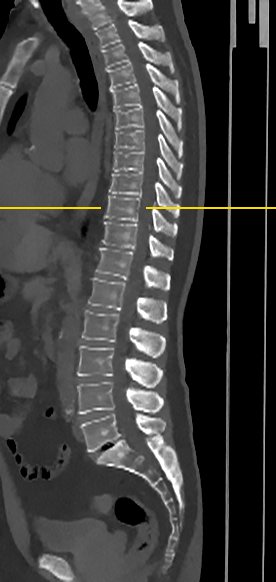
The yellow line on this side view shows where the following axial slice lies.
The line crosses the T10 vertebral body.
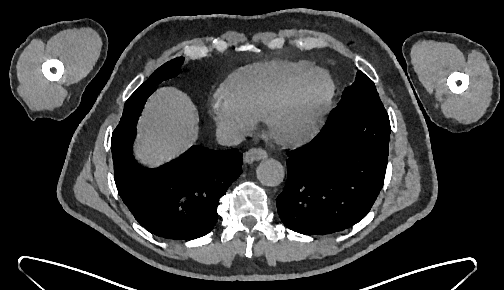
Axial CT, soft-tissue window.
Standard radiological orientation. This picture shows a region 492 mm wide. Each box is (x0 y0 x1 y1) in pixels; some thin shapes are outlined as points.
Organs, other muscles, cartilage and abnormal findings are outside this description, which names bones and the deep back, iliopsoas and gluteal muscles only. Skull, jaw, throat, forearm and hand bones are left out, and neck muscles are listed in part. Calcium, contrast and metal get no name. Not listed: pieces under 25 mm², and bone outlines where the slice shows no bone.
| Structure | Location |
|---|---|
| part of T9 | (245 239 252 257) |
| T10 | (221 183 279 241) |
| left rib 6 | (355 56 377 81) |
| left rib 7 | (387 107 396 130) |
| left rib 8 | (384 162 391 189) |
| left rib 9 | (337 211 374 240) |
| left rib 10 | (287 230 314 241) and (273 225 284 236) and (268 214 271 223) |
| right rib 6 | (123 74 143 100) |
| right rib 7 | (104 127 111 149) |
| right rib 8 | (107 173 117 198) |
| right rib 9 | (133 222 165 246) |
| right rib 10 | (184 233 211 246) and (218 205 229 233) |
| sternum | (242 46 254 49) |
| left humerus | (448 72 468 92) |
| right humerus | (41 58 63 80) |
| left paraspinal muscles | (253 236 311 261) |
| right paraspinal muscles | (195 236 245 260) |